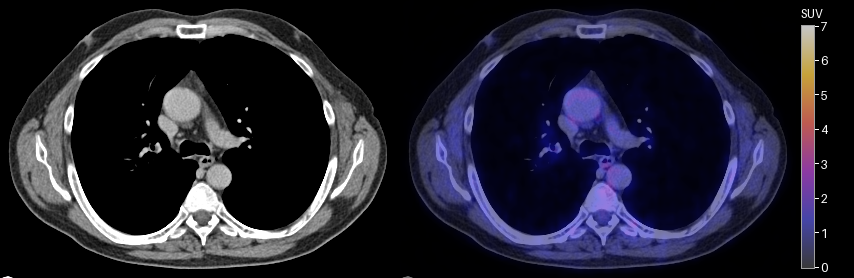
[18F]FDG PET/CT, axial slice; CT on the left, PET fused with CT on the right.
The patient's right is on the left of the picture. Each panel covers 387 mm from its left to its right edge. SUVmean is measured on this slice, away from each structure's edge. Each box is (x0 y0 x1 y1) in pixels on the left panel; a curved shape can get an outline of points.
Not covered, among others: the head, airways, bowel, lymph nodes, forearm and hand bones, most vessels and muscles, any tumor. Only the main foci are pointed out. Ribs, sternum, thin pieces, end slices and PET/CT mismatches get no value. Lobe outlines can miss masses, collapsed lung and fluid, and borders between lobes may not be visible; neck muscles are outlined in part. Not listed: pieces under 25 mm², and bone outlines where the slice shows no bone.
The slice passes through the chest.
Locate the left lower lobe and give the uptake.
At (222 151 326 229); SUVmean 0.3.
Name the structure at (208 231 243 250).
Left deep back muscles, SUVmean 1.0.
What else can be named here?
Left upper lobe: (193 36 329 166); SUVmean 0.3
Pulmonary artery: (207 122 224 142)
Left scapula: outline 360,141 363,144 361,161 352,170 341,191 331,197 334,190 347,177 353,163 354,150
Left ribs: (291 54 312 76) and (324 102 334 124) and outline 333,159 335,172 323,201 314,215 290,235 270,238 242,236 218,214 222,205 230,216 247,227 270,233 287,230 307,215
Vertebrae (parts of two levels): (184 183 218 210) and (208 216 218 222) and (187 217 195 224) and (188 223 215 243) and (221 227 235 235) and (171 228 184 236)
Sternum: (176 25 206 38)
Aorta: (164 87 200 121) and (207 163 232 189); SUVmean 1.5
Right deep back muscles: (165 233 198 252); SUVmean 0.9
Right ribs: (79 56 101 79) and (65 107 72 132) and outline 70,165 93,212 114,231 127,236 144,236 167,226 177,217 182,206 186,216 163,241 117,243 94,226 77,201 68,176
Right scapula: outline 38,138 45,148 46,161 51,168 52,175 56,183 68,193 69,200 55,189 48,168 37,158 36,142
Right lower lobe: outline 188,162 197,167 175,215 160,229 131,233 152,222 178,193 190,170
Right upper lobe: (71 39 197 232); SUVmean 0.3